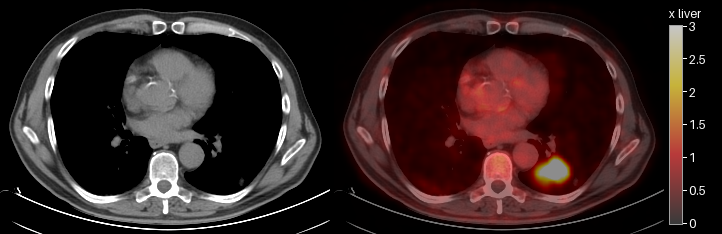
[18F]FDG PET/CT, axial slice; left: CT; right: fused PET/CT.
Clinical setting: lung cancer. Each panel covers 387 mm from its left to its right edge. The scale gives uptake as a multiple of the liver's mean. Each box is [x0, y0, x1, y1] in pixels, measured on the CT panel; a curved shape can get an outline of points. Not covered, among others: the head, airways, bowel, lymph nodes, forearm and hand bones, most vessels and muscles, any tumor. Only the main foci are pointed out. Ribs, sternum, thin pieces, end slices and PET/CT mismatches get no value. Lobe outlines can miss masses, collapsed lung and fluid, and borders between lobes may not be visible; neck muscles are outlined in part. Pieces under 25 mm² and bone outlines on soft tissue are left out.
Thoracic level.
Left lower lobe, [186, 125, 269, 193], mean uptake 0.4 times the liver's. Right lower lobe, [61, 137, 151, 193], mean uptake 0.4 times the liver's. The right middle lobe is at [51, 37, 160, 152], mean uptake 0.3 times the liver's. Left upper lobe, [162, 34, 281, 150], mean uptake 0.3 times the liver's. The right upper lobe is at [75, 33, 149, 47] and [155, 34, 164, 40]. The myocardium is at [176, 68, 215, 111], mean uptake 1.0 times the liver's. The left atrium is at [138, 108, 189, 140], mean uptake 0.8 times the liver's. The right atrium is at [121, 68, 138, 105], mean uptake 0.9 times the liver's. Right ventricle [151, 50, 193, 83]: mean uptake 0.6 times the liver's. The aorta is at [138, 82, 170, 108] and [179, 142, 204, 168], mean uptake 0.9 times the liver's. Left deep back muscles, [170, 199, 207, 213], mean uptake 0.4 times the liver's. Right deep back muscles [123, 198, 161, 213]: mean uptake 0.4 times the liver's. Left scapula at [281, 139, 304, 164]. Right scapula at [23, 127, 37, 143]. Sternum at [152, 21, 184, 33]. Vertebrae (parts of two levels) [136, 153, 191, 202] and [163, 199, 167, 212]: mean uptake 1.1 times the liver's. Right ribs at [57, 39, 74, 58] and [45, 78, 53, 99] and [48, 120, 55, 151] and outline 75,187 98,197 118,196 119,199 109,202 90,201 82,196. Left ribs: [230, 31, 249, 40] and [273, 63, 282, 78] and [282, 96, 289, 113] and [276, 126, 285, 152] and [204, 189, 248, 202].
Focal uptake in the left lung field, in or next to the left lower lobe, at [200, 155, 235, 184]: peak above 3 times the liver's mean, the top of the scale.